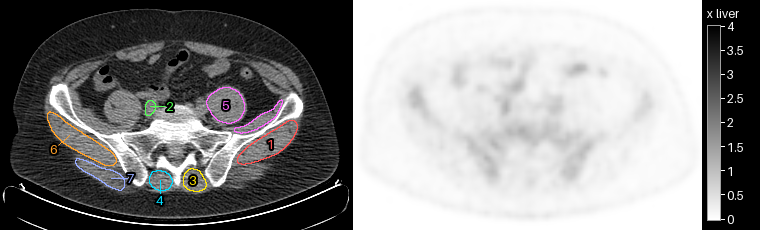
FDG PET/CT, axial view; CT on the left, PET in inverted gray scale on the right.
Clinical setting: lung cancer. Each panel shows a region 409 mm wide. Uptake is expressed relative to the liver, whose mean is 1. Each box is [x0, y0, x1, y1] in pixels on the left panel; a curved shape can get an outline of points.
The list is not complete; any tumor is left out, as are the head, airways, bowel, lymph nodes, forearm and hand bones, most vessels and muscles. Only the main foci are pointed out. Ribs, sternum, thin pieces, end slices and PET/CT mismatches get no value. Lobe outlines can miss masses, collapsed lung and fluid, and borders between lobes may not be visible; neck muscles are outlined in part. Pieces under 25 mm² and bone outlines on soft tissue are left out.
The slice passes through the pelvis.
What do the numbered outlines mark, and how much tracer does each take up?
1: left gluteus medius, mean uptake 0.2 times the liver's
2: right iliac vein
3: left deep back muscles, mean uptake 0.3 times the liver's
4: right deep back muscles, mean uptake 0.3 times the liver's
5: left psoas and iliacus, mean uptake 0.3 times the liver's
6: right gluteus medius, mean uptake 0.3 times the liver's
7: right gluteus maximus, mean uptake 0.3 times the liver's
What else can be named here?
Left iliac artery: [200, 99, 205, 105]
Right iliac artery: [141, 93, 148, 97]
Left iliac vein: [193, 103, 206, 116]
Left gluteus maximus: [232, 165, 264, 181]; mean uptake 0.2 times the liver's
Right iliopsoas: [72, 91, 139, 133]; mean uptake 0.3 times the liver's
Left ilium: outline 291,94 295,94 301,102 298,116 267,129 243,144 233,156 224,181 213,185 205,173 213,155 233,135 250,135 269,124; mean uptake 0.8 times the liver's
Right ilium: outline 59,84 65,85 72,109 81,121 101,134 120,135 122,142 140,160 146,171 141,185 136,185 128,177 108,144 53,107 50,102 51,90; mean uptake 0.8 times the liver's
Sacrum: [121, 119, 230, 165] and outline 190,154 193,154 195,163 189,163 183,168 178,183 175,183 174,174 169,169 156,166 159,158 163,157 172,167 178,168; mean uptake 0.9 times the liver's
Vertebra: [168, 106, 185, 109]